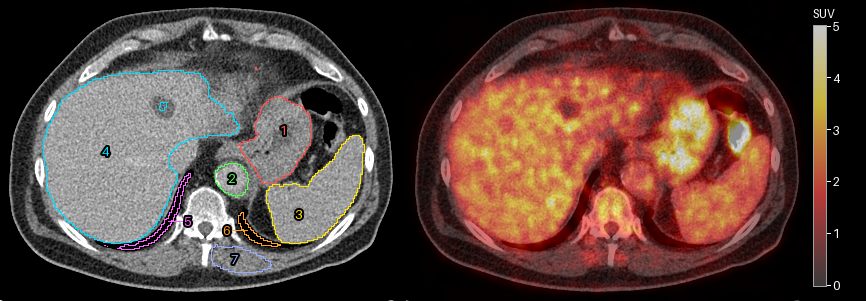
FDG PET/CT, axial view; left: CT; right: fused PET/CT.
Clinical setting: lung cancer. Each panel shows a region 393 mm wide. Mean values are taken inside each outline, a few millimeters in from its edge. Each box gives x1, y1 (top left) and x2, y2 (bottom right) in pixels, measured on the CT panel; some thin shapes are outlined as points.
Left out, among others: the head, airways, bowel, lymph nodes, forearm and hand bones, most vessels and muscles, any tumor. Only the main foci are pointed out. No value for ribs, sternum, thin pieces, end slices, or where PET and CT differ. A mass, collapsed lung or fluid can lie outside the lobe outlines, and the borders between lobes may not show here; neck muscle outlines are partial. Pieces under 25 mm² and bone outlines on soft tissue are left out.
Level of the lung bases and upper abdomen.
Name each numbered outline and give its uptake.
1: stomach with its contents, mean SUV 3.7; within 1 cm of its outline or inside it: peak above the display maximum of SUV 5
2: aorta, mean SUV 2.0
3: spleen, mean SUV 2.3
4: liver, mean SUV 2.6
5: lower lobe of the right lung
6: lower lobe of the left lung
7: left paraspinal muscles, mean SUV 0.8
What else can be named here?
IVC: x1=169 y1=139 x2=197 y2=172; mean SUV 2.3
Right paraspinal muscles: x1=143 y1=243 x2=200 y2=271; mean SUV 1.1
Vertebrae (parts of two levels): x1=183 y1=187 x2=227 y2=239 and x1=201 y1=244 x2=210 y2=265; mean SUV 2.6
Right ribs: x1=80 y1=66 x2=94 y2=80 and x1=44 y1=101 x2=54 y2=120 and x1=35 y1=158 x2=43 y2=185 and x1=164 y1=217 x2=184 y2=243 and x1=58 y1=219 x2=94 y2=249
Left ribs: x1=317 y1=66 x2=340 y2=80 and x1=358 y1=98 x2=367 y2=114 and x1=366 y1=147 x2=373 y2=169 and x1=317 y1=213 x2=354 y2=248 and x1=226 y1=219 x2=240 y2=240
There is increased uptake at x1=323 y1=122 x2=343 y2=152 (peak above the display maximum of SUV 5).